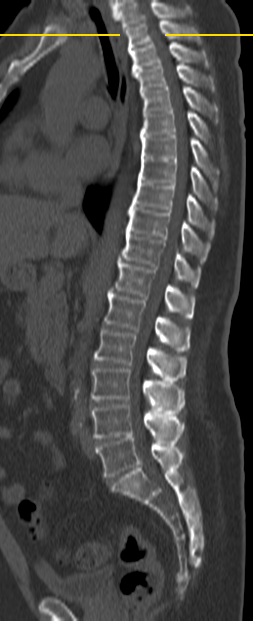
The yellow line on this side view shows where the following axial slice lies.
The line crosses the T2 vertebral body.
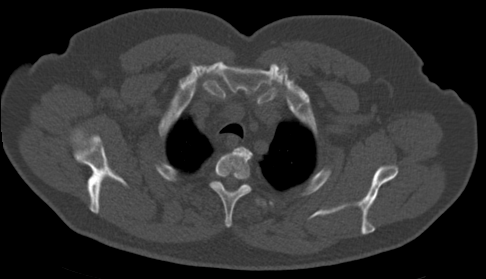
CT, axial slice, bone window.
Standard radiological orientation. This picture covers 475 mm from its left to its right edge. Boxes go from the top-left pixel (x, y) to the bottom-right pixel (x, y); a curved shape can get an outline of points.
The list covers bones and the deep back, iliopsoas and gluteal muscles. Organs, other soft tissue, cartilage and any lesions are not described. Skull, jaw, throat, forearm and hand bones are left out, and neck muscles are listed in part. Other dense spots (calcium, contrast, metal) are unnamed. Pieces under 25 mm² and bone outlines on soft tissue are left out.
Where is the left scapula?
Outline (388, 162) (395, 163) (398, 172) (378, 190) (368, 215) (374, 226) (372, 231) (361, 232) (361, 212) (357, 206) (314, 215) (340, 202) (359, 200) (367, 191) (375, 170).
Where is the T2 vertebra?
At (215, 148) to (250, 177) and outline (211, 182) (219, 182) (228, 191) (236, 191) (240, 186) (250, 186) (251, 190) (234, 203) (231, 224) (228, 227) (224, 222) (226, 212) (223, 202) (209, 185).
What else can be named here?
Right clavicle: (202, 79) to (225, 98)
Right deep back muscles: (189, 189) to (222, 225)
Left 1st rib: (286, 80) to (316, 136)
Left clavicle: (257, 87) to (278, 103)
Right scapula: outline (92, 135) (100, 138) (110, 165) (125, 184) (110, 179) (102, 183) (98, 212) (90, 209) (86, 190) (92, 170) (74, 155)
Right humerus: (68, 126) to (92, 152)
Right 1st rib: outline (192, 66) (199, 68) (199, 74) (190, 101) (160, 136) (158, 126) (171, 108) (180, 80) (183, 82) (191, 74)
Sternum: (212, 62) to (273, 93)
Right 2nd rib: (157, 165) to (176, 181)
Left deep back muscles: (235, 199) to (267, 228)
Left 2nd rib: (303, 171) to (330, 194)
Part of T3: (257, 199) to (265, 205)